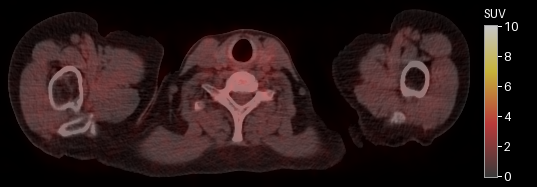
18F-FDG PET/CT, transverse slice; PET fused with CT.
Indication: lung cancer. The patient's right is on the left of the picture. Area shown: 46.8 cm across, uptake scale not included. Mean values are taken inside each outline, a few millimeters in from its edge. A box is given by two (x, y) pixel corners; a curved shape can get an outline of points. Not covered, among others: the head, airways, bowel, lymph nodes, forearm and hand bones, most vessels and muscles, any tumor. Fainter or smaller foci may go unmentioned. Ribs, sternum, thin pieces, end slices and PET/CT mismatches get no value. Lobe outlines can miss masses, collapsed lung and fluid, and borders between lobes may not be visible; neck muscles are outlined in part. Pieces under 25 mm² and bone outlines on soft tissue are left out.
The slice passes through the lower neck.
Outlined structures:
- Left thyroid lobe: (257, 50)-(268, 65)
- Right thyroid lobe: (215, 46)-(227, 66)
- Left deep back muscles (part): (245, 111)-(274, 140); SUVmean 1.1
- Right deep back muscles (part): (202, 110)-(229, 137); SUVmean 1.0
- Right clavicle: (89, 119)-(95, 132)
- Left humerus: (400, 60)-(428, 98); SUVmean 0.6
- Right humerus: (48, 66)-(82, 115); SUVmean 0.7
- Left scapula: (394, 113)-(403, 121)
- Right scapula: (59, 113)-(91, 136); SUVmean 0.6
- Vertebrae (parts of three levels): (230, 71)-(254, 83) and outline (228, 79) (241, 87) (257, 82) (254, 90) (227, 91) (238, 105) (249, 102) (258, 91) (274, 91) (270, 100) (259, 101) (241, 119) (241, 140) (233, 140) (236, 127) (231, 111) (202, 86) (207, 84) (223, 90) and (196, 101)-(203, 109); SUVmean 1.6